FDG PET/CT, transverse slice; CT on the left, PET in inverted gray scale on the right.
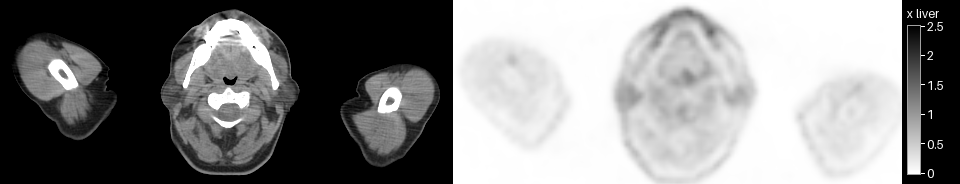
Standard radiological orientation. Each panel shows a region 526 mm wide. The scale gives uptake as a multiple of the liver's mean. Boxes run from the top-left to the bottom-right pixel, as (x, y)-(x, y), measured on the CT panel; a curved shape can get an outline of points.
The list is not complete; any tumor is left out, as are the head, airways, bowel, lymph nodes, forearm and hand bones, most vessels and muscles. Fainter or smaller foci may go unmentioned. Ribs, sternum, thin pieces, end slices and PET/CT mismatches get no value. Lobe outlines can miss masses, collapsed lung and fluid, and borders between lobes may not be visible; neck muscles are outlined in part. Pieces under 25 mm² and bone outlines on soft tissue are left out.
Level of the upper cervical spine.
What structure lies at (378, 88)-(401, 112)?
Left humerus, mean uptake 0.4 times the liver's.
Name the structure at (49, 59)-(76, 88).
Right humerus, mean uptake 0.2 times the liver's.
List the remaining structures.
Cervical vertebrae (parts of two levels): (209, 88)-(248, 108) and (215, 119)-(238, 127)
A focus of increased uptake lies at the level of the upper neck, over 4 cm in front of the spine, left of the midline, at (255, 29)-(259, 33); peak uptake 1.5 times the liver's mean.